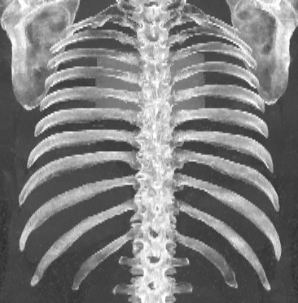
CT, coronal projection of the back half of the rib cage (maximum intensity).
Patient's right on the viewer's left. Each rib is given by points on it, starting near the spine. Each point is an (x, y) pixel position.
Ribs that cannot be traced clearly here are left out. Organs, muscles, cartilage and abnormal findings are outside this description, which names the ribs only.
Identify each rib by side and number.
Right 1st rib: (120, 8) (101, 14)
Right 2nd rib: (122, 21) (81, 24)
Right 3rd rib: (123, 38) (102, 33) (81, 36)
Right 4th rib: (125, 57) (103, 52) (82, 52)
Right 5th rib: (126, 77) (105, 72) (84, 72)
Right 6th rib: (126, 96) (106, 92) (85, 93)
Right 7th rib: (126, 115) (105, 113) (85, 115)
Right 8th rib: (126, 136) (105, 135) (84, 137)
Right 9th rib: (126, 156) (105, 156) (84, 162)
Right 10th rib: (126, 180) (105, 185) (84, 192)
Right 11th rib: (125, 206) (104, 215) (83, 227)
Right 12th rib: (124, 238) (103, 254) (82, 273)
Left 1st rib: (179, 10)
Left 2nd rib: (180, 19) (222, 24)
Left 3rd rib: (181, 37) (223, 33)
Left 4th rib: (182, 54) (203, 47) (224, 47)
Left 5th rib: (184, 74) (205, 67) (225, 67)
Left 6th rib: (185, 95) (206, 90) (226, 90)
Left 7th rib: (185, 115) (205, 113) (226, 117)
Left 8th rib: (184, 135) (205, 136) (226, 141)
Left 9th rib: (184, 156) (205, 158) (226, 167)
Left 10th rib: (184, 179) (205, 186) (225, 197)
Left 11th rib: (183, 207) (204, 217) (224, 230)
Left 12th rib: (182, 239) (203, 248) (223, 267)